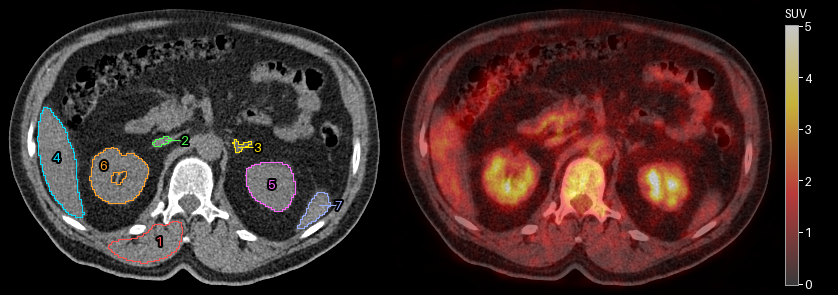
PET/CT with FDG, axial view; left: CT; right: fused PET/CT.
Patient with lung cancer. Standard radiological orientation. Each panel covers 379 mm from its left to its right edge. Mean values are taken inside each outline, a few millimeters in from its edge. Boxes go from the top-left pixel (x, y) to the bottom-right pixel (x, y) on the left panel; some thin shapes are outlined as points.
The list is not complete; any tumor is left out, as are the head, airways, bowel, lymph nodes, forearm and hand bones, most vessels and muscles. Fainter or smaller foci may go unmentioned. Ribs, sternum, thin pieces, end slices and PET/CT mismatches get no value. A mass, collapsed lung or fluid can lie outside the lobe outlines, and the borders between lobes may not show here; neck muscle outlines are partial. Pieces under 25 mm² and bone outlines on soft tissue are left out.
The slice passes through the abdomen.
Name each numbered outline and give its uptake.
1: right deep back muscles, SUVmean 1.1
2: inferior vena cava
3: left adrenal gland
4: liver, SUVmean 1.6
5: left kidney, SUVmean 3.3
6: right kidney, SUVmean 2.8
7: spleen
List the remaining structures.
Pancreas: (148, 99) to (191, 131); SUVmean 1.9
Aorta: (195, 133) to (222, 158); SUVmean 2.0
Left deep back muscles: (194, 222) to (267, 268); SUVmean 0.9
Vertebra: (163, 158) to (227, 223) and (152, 210) to (158, 215); SUVmean 3.0
Right ribs: (28, 121) to (34, 155) and (63, 216) to (84, 229) and (129, 225) to (144, 234)
Left ribs: (352, 139) to (359, 172) and (303, 221) to (324, 235) and (237, 230) to (256, 240)
On PET there is increased uptake at (256, 171) to (267, 197) and (276, 179) to (284, 189), in or next to the left kidney (brightest of these: peak above SUV 5, the top of the scale). Increased uptake in or close to the right kidney lies at (112, 181) to (117, 192); peak above SUV 5, the top of the scale.